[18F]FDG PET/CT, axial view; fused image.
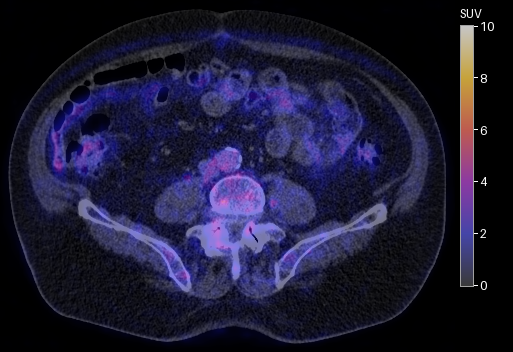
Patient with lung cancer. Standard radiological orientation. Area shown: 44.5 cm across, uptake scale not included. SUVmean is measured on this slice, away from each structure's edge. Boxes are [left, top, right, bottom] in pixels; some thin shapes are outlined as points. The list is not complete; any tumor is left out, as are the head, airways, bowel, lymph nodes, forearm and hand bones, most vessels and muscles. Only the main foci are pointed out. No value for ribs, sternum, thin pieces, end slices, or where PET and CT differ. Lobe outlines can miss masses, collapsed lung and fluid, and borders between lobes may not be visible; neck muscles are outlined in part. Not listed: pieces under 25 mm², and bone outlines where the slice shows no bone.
The slice passes through the pelvis.
| Structure | Location | Uptake |
|---|---|---|
| aorta | [218, 147, 240, 169] | SUVmean 2.8 |
| inferior vena cava | [198, 158, 219, 179] | SUVmean 2.8 |
| left deep back muscles | [243, 257, 271, 296] | SUVmean 1.1 |
| right deep back muscles | [189, 254, 230, 296] | SUVmean 0.8 |
| right gluteus maximus | [143, 277, 170, 290] | - |
| left gluteus medius | [300, 229, 374, 271] | SUVmean 0.8 |
| right gluteus medius | outline 87,223 128,235 145,244 162,258 165,270 155,270 142,260 101,245 87,233 | SUVmean 0.9 |
| left psoas | [269, 177, 311, 222] | SUVmean 1.3 |
| left iliacus | [303, 230, 314, 234] | - |
| right psoas | [157, 180, 203, 220] | SUVmean 1.1 |
| right iliacus | [126, 221, 154, 234] | - |
| left ilium | outline 377,203 385,204 385,220 318,243 300,258 293,276 278,290 275,263 287,250 304,238 350,224 | SUVmean 1.4 |
| right ilium | outline 81,198 91,201 112,220 170,246 188,272 190,291 181,290 156,249 131,234 80,216 78,201 | SUVmean 1.9 |
| vertebrae (parts of two levels) | [209, 175, 263, 213] and [186, 223, 219, 256] and [254, 223, 279, 250] and [211, 224, 226, 254] and [241, 230, 257, 251] and [227, 243, 240, 279] | SUVmean 2.6 |